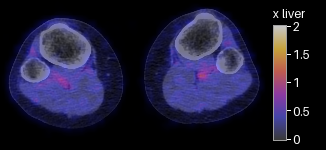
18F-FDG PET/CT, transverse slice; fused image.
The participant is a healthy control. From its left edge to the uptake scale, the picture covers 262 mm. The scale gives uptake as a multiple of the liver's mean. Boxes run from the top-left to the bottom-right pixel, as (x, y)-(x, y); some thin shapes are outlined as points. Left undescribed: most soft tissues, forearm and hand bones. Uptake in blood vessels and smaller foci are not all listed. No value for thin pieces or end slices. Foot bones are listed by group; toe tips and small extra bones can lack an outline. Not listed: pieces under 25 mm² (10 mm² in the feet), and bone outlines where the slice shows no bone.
The slice passes through the lower legs.
| Structure | Location | Uptake |
|---|---|---|
| left fibula | (216, 49)-(242, 73) | about 0.1 x liver |
| right fibula | (21, 59)-(49, 82) | about 0.1 x liver |
| left tibia | (174, 13)-(222, 60) | about 0.1 x liver |
| right tibia | (38, 23)-(91, 69) | about 0.1 x liver |